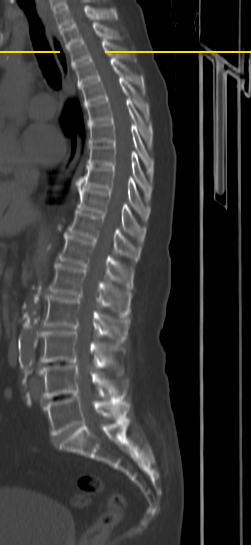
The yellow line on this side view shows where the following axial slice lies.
Level: T3.
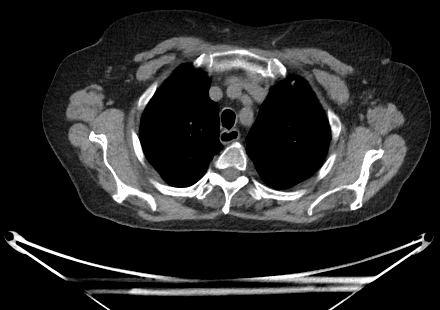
Axial CT, soft-tissue window.
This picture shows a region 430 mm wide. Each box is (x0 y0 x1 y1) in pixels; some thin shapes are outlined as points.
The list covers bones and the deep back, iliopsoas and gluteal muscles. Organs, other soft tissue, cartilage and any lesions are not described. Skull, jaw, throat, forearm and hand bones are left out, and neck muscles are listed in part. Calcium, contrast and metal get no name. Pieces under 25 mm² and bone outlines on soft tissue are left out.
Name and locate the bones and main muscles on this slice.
T3 vertebra at (217 144 245 170) and outline 220,177 227,182 233,182 240,177 248,180 230,197 226,212 223,211 226,203 225,192 220,185 212,181 213,178. The part of T4 is at (197 185 211 198) and (250 189 259 198). The left 2nd rib is at (329 114 340 140). Left 3rd rib at (318 157 333 179). Left 4th rib: outline 254,181 273,191 301,193 290,199 262,196 256,189. The right 2nd rib is at (137 88 154 109). Right 3rd rib: (133 135 143 164). Right 4th rib: outline 210,169 212,170 210,177 197,193 191,196 165,193 157,187 157,185 170,188 192,186. Sternum at (210 50 270 75). The left scapula is at outline 371,149 381,149 382,154 369,167 360,205 352,208 355,191 341,188 324,196 311,210 320,196 351,184 358,177 364,156. Right scapula: outline 91,133 105,136 106,159 117,177 125,184 149,194 154,200 154,207 133,193 121,201 114,199 114,176 104,161 102,146 90,139. Left deep back muscles at (233 190 263 210). Right deep back muscles: (198 188 223 210).